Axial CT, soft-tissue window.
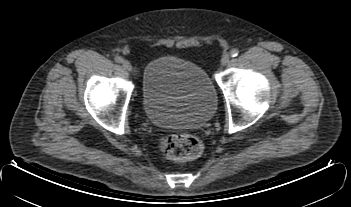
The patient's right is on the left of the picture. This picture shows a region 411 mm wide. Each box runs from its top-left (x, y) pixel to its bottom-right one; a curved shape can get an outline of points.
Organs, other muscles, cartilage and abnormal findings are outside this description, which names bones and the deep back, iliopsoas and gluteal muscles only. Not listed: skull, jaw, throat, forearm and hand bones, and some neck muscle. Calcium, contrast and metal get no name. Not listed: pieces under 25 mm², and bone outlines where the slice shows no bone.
Pelvic level.
[{"structure": "left ilium and acetabulum", "location": "(216, 68) to (267, 132)"}, {"structure": "right ilium and acetabulum", "location": "(84, 76) to (132, 134)"}, {"structure": "sacrum", "location": "(159, 173) to (199, 186)"}, {"structure": "left femur", "location": "(238, 72) to (269, 105)"}, {"structure": "left gluteus maximus", "location": "outline (311, 119) (315, 123) (315, 134) (312, 143) (307, 147) (255, 162) (223, 178) (209, 180) (204, 177) (221, 159) (251, 144) (281, 135)"}, {"structure": "right gluteus maximus", "location": "outline (45, 128) (70, 137) (93, 150) (131, 162) (146, 171) (155, 180) (154, 184) (139, 184) (93, 164) (62, 158) (43, 150) (38, 144) (38, 138)"}, {"structure": "left gluteus medius", "location": "(289, 81) to (312, 123)"}, {"structure": "right gluteus medius", "location": "(40, 83) to (72, 133)"}, {"structure": "left gluteus minimus", "location": "(275, 72) to (292, 111)"}, {"structure": "right gluteus minimus", "location": "(64, 80) to (93, 123)"}, {"structure": "left iliopsoas", "location": "(233, 47) to (270, 68)"}, {"structure": "right iliopsoas", "location": "(75, 51) to (123, 77)"}]